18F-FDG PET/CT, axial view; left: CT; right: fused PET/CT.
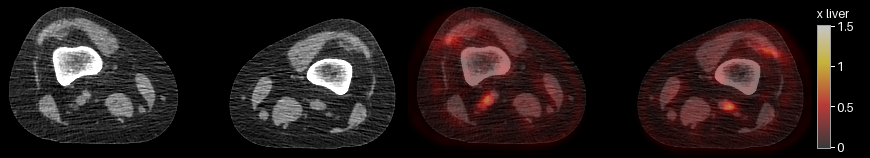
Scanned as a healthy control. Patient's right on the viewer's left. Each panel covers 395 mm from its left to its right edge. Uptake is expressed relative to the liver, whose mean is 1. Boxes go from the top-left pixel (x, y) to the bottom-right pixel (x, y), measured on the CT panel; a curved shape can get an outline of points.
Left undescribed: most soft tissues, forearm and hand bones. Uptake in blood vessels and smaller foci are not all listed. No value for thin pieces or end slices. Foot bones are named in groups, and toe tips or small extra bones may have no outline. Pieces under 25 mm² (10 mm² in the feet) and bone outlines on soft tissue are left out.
At or near the knees.
| Structure | Location | Uptake |
|---|---|---|
| left femur | (307, 58) to (351, 94) | mean uptake 0.1 times the liver's |
| right femur | (53, 46) to (102, 85) | mean uptake 0.2 times the liver's |